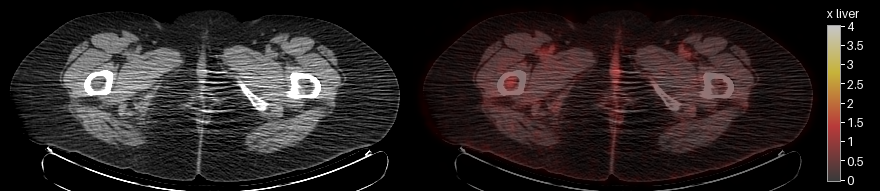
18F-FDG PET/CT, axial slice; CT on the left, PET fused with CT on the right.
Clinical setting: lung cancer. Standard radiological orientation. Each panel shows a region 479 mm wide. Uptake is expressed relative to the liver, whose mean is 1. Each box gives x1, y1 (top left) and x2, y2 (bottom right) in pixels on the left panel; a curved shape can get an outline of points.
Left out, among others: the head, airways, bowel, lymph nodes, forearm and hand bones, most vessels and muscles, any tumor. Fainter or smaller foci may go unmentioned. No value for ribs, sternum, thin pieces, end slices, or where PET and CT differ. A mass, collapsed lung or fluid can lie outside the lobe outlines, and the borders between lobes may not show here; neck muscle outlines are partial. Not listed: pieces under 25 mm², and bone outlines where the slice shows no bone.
Pelvic level.
Left gluteus maximus, x1=248 y1=108 x2=325 y2=151, mean uptake 0.2 times the liver's. Right gluteus maximus x1=74 y1=105 x2=140 y2=143: mean uptake 0.3 times the liver's. Left inferior pubic (ischiopubic) ramus and ischium at outline 239,81 267,104 264,110 258,110 253,106 238,85. The left femur is at x1=287 y1=72 x2=320 y2=98, mean uptake 0.4 times the liver's. The right femur is at x1=84 y1=70 x2=112 y2=95, mean uptake 0.6 times the liver's.